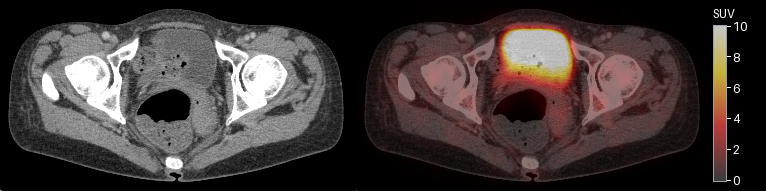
PET/CT with FDG, transverse slice; CT on the left, PET fused with CT on the right.
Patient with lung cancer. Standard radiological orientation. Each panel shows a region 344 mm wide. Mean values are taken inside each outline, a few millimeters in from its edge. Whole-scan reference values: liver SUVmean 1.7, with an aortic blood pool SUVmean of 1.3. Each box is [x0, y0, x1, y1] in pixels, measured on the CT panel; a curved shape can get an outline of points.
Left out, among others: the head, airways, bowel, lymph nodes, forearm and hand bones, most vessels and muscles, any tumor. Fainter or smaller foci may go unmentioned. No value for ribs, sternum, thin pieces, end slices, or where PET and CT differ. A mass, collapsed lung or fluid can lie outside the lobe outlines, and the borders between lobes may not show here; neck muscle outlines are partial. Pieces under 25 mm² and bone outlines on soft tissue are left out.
The slice passes through the pelvis.
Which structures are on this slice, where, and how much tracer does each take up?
[{"structure": "urinary bladder", "location": "[156, 30, 215, 81]", "uptake": "peak above SUV 10, the top of the scale"}, {"structure": "left femoral artery", "location": "[247, 32, 255, 38]"}, {"structure": "right femoral artery", "location": "[102, 32, 109, 38]"}, {"structure": "left femoral vein", "location": "[236, 36, 244, 45]"}, {"structure": "right femoral vein", "location": "[110, 35, 117, 43]"}, {"structure": "left gluteus maximus", "location": "outline 302,106 314,107 314,114 297,134 248,146 218,162 199,165 198,156 202,152 217,146 232,133 288,115", "uptake": "SUVmean 0.6"}, {"structure": "right gluteus maximus", "location": "outline 41,99 77,113 140,147 154,160 154,168 144,168 98,143 51,131 42,122 39,112", "uptake": "SUVmean 0.6"}, {"structure": "right gluteus medius", "location": "[33, 63, 41, 80]"}, {"structure": "left iliopsoas", "location": "[252, 32, 284, 51]", "uptake": "SUVmean 0.6"}, {"structure": "right iliopsoas", "location": "[75, 32, 103, 49]", "uptake": "SUVmean 0.6"}, {"structure": "left acetabulum, superior pubic ramus and ischium", "location": "outline 216,41 247,53 238,70 238,82 242,89 246,90 246,87 266,99 263,106 245,112 229,123 227,119 233,109 233,69 219,55", "uptake": "SUVmean 1.3"}, {"structure": "right acetabulum, superior pubic ramus and ischium", "location": "outline 135,39 134,55 118,69 121,78 118,108 123,116 122,123 91,106 87,98 112,86 115,75 107,55", "uptake": "SUVmean 1.1"}, {"structure": "coccyx or lowest sacrum", "location": "[167, 158, 181, 168]"}, {"structure": "left femur", "location": "[242, 54, 287, 98]", "uptake": "SUVmean 1.2"}, {"structure": "right femur", "location": "[64, 55, 109, 96] and [42, 71, 57, 99]", "uptake": "SUVmean 1.1"}]